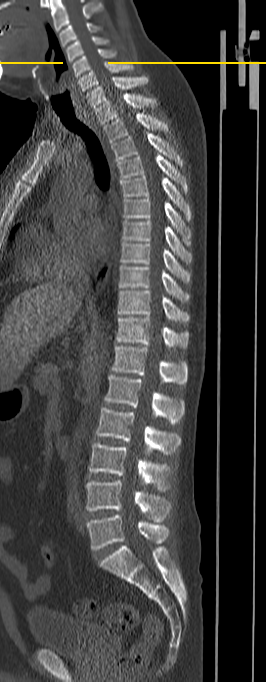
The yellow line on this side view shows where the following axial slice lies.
Level: C5.
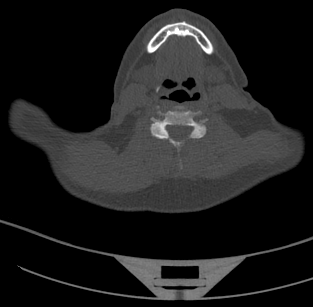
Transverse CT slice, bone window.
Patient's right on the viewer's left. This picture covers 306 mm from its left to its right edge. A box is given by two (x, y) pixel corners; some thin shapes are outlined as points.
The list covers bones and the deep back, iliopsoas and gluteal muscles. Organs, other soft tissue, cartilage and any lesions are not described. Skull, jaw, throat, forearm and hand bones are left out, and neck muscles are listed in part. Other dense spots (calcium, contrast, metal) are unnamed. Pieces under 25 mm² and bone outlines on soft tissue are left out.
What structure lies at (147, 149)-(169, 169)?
Right paraspinal muscles (part).
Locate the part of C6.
At (170, 140)-(181, 149).
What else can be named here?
C5: (150, 110)-(206, 137)
Left paraspinal muscles (part): (185, 144)-(207, 171)